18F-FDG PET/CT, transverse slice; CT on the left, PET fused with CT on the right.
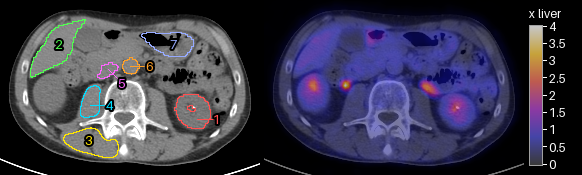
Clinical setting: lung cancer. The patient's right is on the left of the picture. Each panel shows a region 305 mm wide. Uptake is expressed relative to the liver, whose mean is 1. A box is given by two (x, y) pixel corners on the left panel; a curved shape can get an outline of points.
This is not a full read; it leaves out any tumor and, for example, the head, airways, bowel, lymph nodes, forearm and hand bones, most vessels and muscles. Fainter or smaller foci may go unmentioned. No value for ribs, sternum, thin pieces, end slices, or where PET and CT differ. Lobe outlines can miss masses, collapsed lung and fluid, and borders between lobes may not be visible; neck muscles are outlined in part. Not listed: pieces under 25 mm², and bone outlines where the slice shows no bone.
Abdomen.
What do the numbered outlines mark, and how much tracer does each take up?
1: left kidney, mean uptake 1.1 times the liver's
2: liver, here 0.9 times the whole liver's mean
3: right deep back muscles, mean uptake 0.3 times the liver's
4: right psoas, mean uptake 0.4 times the liver's
5: inferior vena cava
6: aorta, mean uptake 0.7 times the liver's
7: stomach, mean uptake 0.6 times the liver's
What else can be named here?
Gallbladder: (74, 27)-(100, 51); mean uptake 0.4 times the liver's
Right kidney: (33, 74)-(64, 111); mean uptake 1.4 times the liver's
Pancreas: (100, 41)-(134, 60); mean uptake 0.7 times the liver's
Left deep back muscles: (131, 131)-(188, 159); mean uptake 0.3 times the liver's
Left psoas: (148, 89)-(167, 121); mean uptake 0.3 times the liver's
Vertebrae (parts of two levels): outline (121, 80) (132, 81) (140, 86) (144, 97) (145, 117) (166, 129) (147, 123) (144, 127) (145, 136) (141, 138) (134, 125) (130, 124) (123, 129) (114, 124) (106, 137) (101, 124) (80, 124) (104, 114) (108, 88) and (110, 127)-(119, 135) and (130, 129)-(138, 137) and (120, 146)-(126, 153); mean uptake 0.6 times the liver's
Right ribs: (23, 91)-(27, 105) and (37, 118)-(45, 125)
Left ribs: (230, 105)-(236, 116) and (211, 130)-(218, 137)
On PET there is increased uptake at (189, 105)-(193, 110), in or next to the left kidney (peak uptake 2.3 times the liver's mean). On PET there is increased uptake at (45, 80)-(52, 90), in or next to the right kidney (peak uptake 2.7 times the liver's mean).
There is increased uptake at (158, 83)-(169, 92) and (78, 81)-(85, 88) (brightest of these: peak above 4 times the liver's mean, the top of the scale).